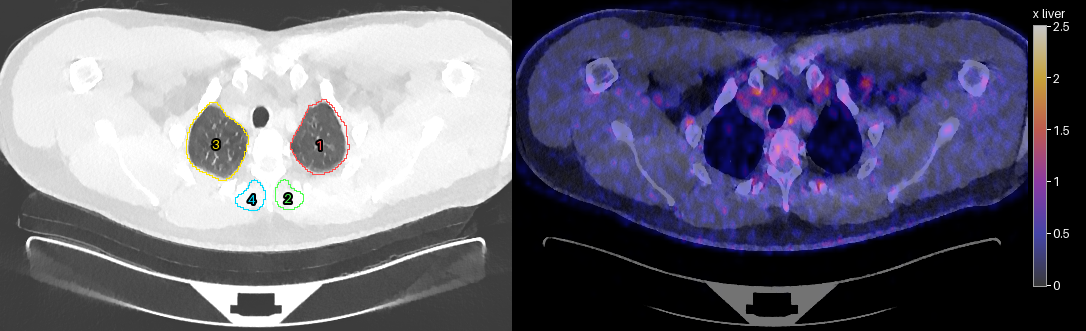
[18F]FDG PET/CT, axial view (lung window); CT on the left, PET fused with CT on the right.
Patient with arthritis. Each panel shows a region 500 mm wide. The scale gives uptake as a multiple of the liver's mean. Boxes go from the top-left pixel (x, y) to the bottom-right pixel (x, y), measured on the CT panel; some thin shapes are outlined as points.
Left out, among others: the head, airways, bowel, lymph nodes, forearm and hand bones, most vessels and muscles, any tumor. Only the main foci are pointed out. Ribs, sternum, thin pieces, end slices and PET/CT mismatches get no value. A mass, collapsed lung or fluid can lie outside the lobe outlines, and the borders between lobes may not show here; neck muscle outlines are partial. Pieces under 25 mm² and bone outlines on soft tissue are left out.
Level of the thoracic inlet.
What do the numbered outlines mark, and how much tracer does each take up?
1: left upper lobe, mean uptake 0.3 times the liver's
2: left deep back muscles, mean uptake 0.4 times the liver's
3: right upper lobe, mean uptake 0.3 times the liver's
4: right deep back muscles, mean uptake 0.4 times the liver's
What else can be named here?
Left clavicle: (292, 66) to (306, 88)
Right clavicle: (233, 69) to (246, 89)
Left humerus: (444, 59) to (473, 95); mean uptake 0.4 times the liver's
Right humerus: (69, 56) to (100, 92); mean uptake 0.4 times the liver's
Left scapula: outline (434, 118) (440, 119) (443, 124) (435, 140) (421, 150) (400, 183) (391, 186) (377, 201) (373, 200) (376, 191) (395, 181) (407, 169) (418, 151) (425, 127); mean uptake 0.7 times the liver's
Right scapula: outline (98, 122) (103, 122) (114, 130) (123, 166) (144, 190) (154, 196) (157, 203) (152, 204) (135, 186) (121, 167) (115, 150) (101, 141) (96, 131); mean uptake 0.3 times the liver's
Sternum: (274, 54) to (297, 72) and (241, 57) to (263, 75)
Vertebrae (parts of three levels): (265, 132) to (278, 137) and (253, 136) to (281, 161) and outline (279, 167) (283, 168) (284, 172) (272, 187) (272, 210) (269, 210) (265, 185) (252, 174) (252, 170) (256, 172) (260, 170) (265, 176) (271, 176) and (290, 179) to (300, 190) and (236, 181) to (248, 195); mean uptake 0.9 times the liver's
Right ribs: outline (221, 71) (225, 78) (219, 93) (215, 100) (200, 112) (198, 105) (201, 99) (212, 79) and (171, 127) to (185, 147) and (178, 164) to (194, 183) and (219, 182) to (234, 193)
Left ribs: outline (316, 71) (330, 83) (331, 96) (342, 112) (335, 112) (321, 96) (320, 81) and (352, 123) to (367, 146) and (284, 147) to (289, 156) and (341, 159) to (359, 178)